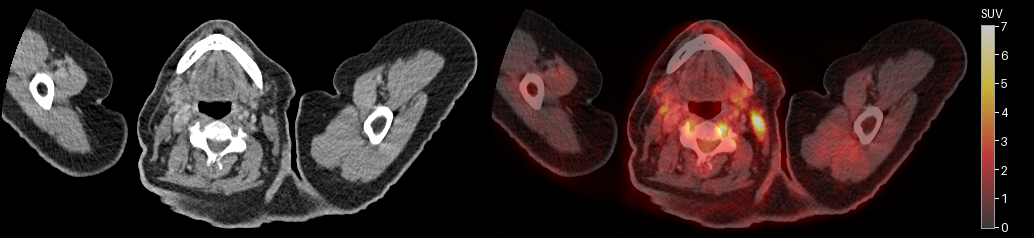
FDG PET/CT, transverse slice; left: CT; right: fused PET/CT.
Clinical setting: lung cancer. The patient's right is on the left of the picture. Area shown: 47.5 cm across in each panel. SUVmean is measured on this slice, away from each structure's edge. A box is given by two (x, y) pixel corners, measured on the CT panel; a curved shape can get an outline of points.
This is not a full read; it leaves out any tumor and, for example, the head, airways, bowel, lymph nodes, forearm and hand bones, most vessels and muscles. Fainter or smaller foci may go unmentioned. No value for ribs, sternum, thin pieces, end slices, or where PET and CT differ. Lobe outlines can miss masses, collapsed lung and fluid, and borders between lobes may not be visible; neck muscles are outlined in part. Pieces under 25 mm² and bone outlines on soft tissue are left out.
Level of the middle cervical spine.
| Structure | Location | Uptake |
|---|---|---|
| left humerus | (364, 107)-(392, 144) | SUVmean about 1.0 |
| right humerus | (30, 73)-(53, 109) | SUVmean about 1.2 |
| cervical vertebra | (189, 120)-(245, 164) | SUVmean about 2.3 |
There is a focus of increased uptake at the level of the middle of the neck, far left of the midline (peak over SUV 7, where the scale ends), at (261, 111)-(273, 131). Focal uptake at the level of the middle of the neck, left of the midline, next to the spine, at (228, 123)-(236, 135): peak SUV 6.8 in this picture. At the edge of a vertebra, degenerative change or muscle can take up FDG; infection, inflammation or a tumor can look the same.